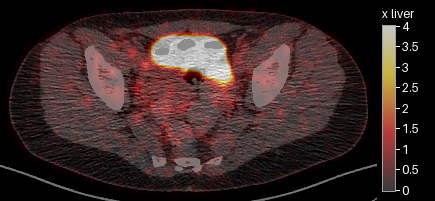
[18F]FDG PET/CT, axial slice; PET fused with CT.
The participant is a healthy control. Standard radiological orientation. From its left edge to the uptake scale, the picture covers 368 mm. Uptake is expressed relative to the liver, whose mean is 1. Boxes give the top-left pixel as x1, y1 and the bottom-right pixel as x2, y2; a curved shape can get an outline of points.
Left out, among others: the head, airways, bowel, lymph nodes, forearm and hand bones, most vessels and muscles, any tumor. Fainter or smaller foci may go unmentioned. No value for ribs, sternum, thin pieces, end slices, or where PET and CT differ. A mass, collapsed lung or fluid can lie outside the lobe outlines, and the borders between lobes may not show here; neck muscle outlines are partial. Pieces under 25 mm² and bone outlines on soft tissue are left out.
Pelvic level.
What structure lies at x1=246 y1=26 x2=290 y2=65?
Left iliopsoas, mean uptake 0.3 times the liver's.
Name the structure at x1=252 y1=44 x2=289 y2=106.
Left ilium, mean uptake 0.5 times the liver's.
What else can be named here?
Right gluteus medius: x1=41 y1=44 x2=88 y2=117; mean uptake 0.3 times the liver's
Right external iliac vein: x1=130 y1=50 x2=142 y2=69
Right iliopsoas: x1=82 y1=31 x2=129 y2=69; mean uptake 0.4 times the liver's
Left gluteus minimus: x1=283 y1=43 x2=306 y2=100; mean uptake 0.3 times the liver's
Right gluteus maximus: outline 47,112 126,135 142,147 151,161 151,168 141,170 120,154 63,136 53,128; mean uptake 0.2 times the liver's
Left external iliac artery: x1=241 y1=43 x2=249 y2=53
Right gluteus minimus: outline 67,44 77,49 82,76 103,106 84,97 67,76 63,62; mean uptake 0.3 times the liver's
Left gluteus maximus: outline 324,101 331,101 331,114 317,130 272,146 243,165 227,165 229,155 253,131 267,124 296,120; mean uptake 0.2 times the liver's
Right external iliac artery: x1=123 y1=41 x2=132 y2=51
Left external iliac vein: x1=233 y1=50 x2=245 y2=73
Right ilium: x1=84 y1=46 x2=123 y2=109; mean uptake 0.5 times the liver's
Left gluteus medius: x1=277 y1=40 x2=340 y2=117; mean uptake 0.3 times the liver's
Sacrum: x1=175 y1=158 x2=202 y2=171 and x1=152 y1=157 x2=165 y2=166 and x1=206 y1=157 x2=220 y2=163
There is increased uptake at x1=151 y1=34 x2=233 y2=86 (peak above 4 times the liver's mean, the top of the scale).